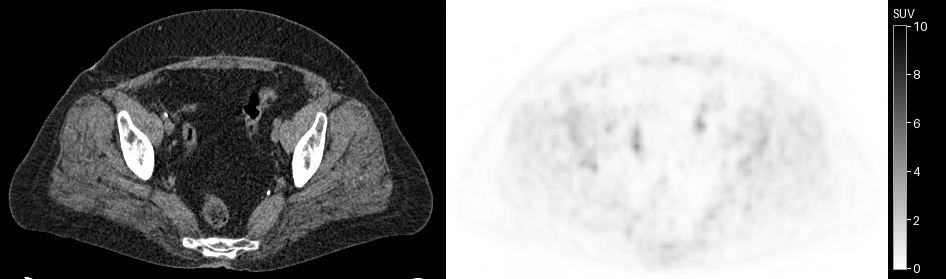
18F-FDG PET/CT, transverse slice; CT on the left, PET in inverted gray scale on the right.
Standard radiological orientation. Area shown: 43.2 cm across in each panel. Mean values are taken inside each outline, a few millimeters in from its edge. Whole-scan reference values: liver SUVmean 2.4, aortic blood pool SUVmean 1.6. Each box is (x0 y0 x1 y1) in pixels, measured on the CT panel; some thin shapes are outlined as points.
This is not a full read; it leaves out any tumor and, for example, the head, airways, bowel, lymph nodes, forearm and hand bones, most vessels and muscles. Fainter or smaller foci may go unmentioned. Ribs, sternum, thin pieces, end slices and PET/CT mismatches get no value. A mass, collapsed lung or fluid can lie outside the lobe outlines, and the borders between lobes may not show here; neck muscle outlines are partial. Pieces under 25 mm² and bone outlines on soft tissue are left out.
The slice passes through the pelvis.
| Structure | Location | Uptake |
|---|---|---|
| left external iliac artery | (274 117 281 125) | - |
| right external iliac artery | (162 113 167 118) | - |
| left external iliac vein | (271 126 278 141) | - |
| right external iliac vein | (163 119 173 133) | - |
| left gluteus maximus | outline 380,183 387,190 387,199 379,209 323,222 281,249 266,247 269,237 294,208 | SUVmean 0.6 |
| right gluteus maximus | outline 57,171 156,208 178,237 178,249 169,252 141,230 101,213 59,201 51,189 52,176 | SUVmean 0.6 |
| left gluteus medius | (308 110 382 195) | SUVmean 0.9 |
| right gluteus medius | (60 108 111 182) and (122 182 136 192) | SUVmean 0.8 |
| left gluteus minimus | (317 111 345 175) | SUVmean 1.0 |
| right gluteus minimus | (92 108 128 173) | SUVmean 0.9 |
| left iliopsoas | (279 94 328 147) | SUVmean 1.1 |
| right iliopsoas | (115 96 161 141) | SUVmean 1.1 |
| left ilium | (292 112 326 186) | SUVmean 1.5 |
| right ilium | (117 110 153 180) | SUVmean 1.6 |
| sacrum | (183 238 259 258) | SUVmean 1.2 |